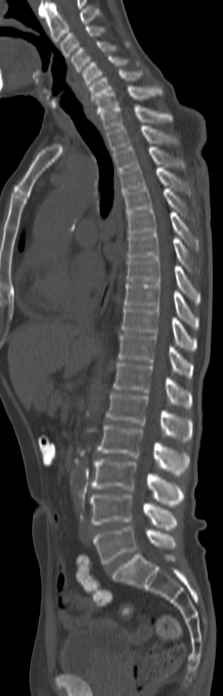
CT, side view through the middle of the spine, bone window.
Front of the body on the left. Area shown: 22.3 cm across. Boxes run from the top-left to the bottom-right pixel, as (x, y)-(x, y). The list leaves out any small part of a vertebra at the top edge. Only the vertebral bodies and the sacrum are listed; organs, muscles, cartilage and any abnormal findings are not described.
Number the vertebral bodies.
C1: (39, 3)-(44, 17) (front arch). The C2 vertebra is at (43, 3)-(67, 41) (with the dens). C3: (61, 35)-(77, 52). The C4 vertebra is at (72, 51)-(87, 67). C5 at (83, 65)-(100, 82). C6 at (91, 80)-(108, 95). C7: (96, 93)-(116, 110). T1: (101, 108)-(120, 126). The T2 vertebra is at (108, 129)-(128, 147). T3: (114, 150)-(136, 167). T4: (120, 170)-(143, 188). T5: (124, 190)-(151, 211). T6 at (127, 213)-(155, 233). The T7 vertebra is at (127, 237)-(158, 257). T8: (127, 261)-(159, 281). T9 at (126, 285)-(159, 305). The T10 vertebra is at (123, 309)-(156, 332). T11: (120, 336)-(155, 359). The T12 vertebra is at (114, 363)-(151, 390). L1: (108, 393)-(147, 422). The L2 vertebra is at (101, 426)-(142, 455). L3 at (93, 459)-(136, 488). The L4 vertebra is at (91, 495)-(131, 524). The L5 vertebra is at (95, 528)-(135, 562). The sacrum and coccyx are at (112, 552)-(200, 686).